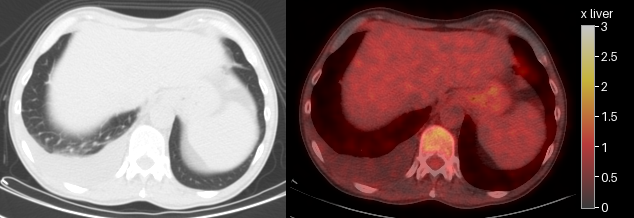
PET/CT with FDG, axial view (lung window); CT on the left, PET fused with CT on the right.
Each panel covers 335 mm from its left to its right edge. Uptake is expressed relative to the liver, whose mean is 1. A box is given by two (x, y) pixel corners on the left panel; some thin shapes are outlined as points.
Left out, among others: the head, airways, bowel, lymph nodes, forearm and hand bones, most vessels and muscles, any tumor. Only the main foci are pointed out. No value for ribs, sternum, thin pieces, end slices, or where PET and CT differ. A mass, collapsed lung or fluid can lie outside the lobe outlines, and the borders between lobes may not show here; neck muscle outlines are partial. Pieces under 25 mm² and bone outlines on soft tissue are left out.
Level of the lung bases and upper abdomen.
| Structure | Location | Uptake |
|---|---|---|
| liver | (57, 25)-(218, 115) | mean uptake on this slice 0.9 times the whole liver's mean |
| left lower lobe | outline (241, 61) (247, 61) (254, 68) (263, 94) (263, 139) (247, 170) (233, 183) (220, 189) (191, 188) (180, 183) (171, 170) (169, 137) (175, 116) (183, 127) (183, 157) (189, 166) (200, 171) (227, 171) (238, 166) (257, 142) (255, 102) (232, 69) | mean uptake 0.4 times the liver's |
| right lower lobe | outline (69, 32) (67, 46) (51, 68) (46, 81) (49, 86) (47, 103) (53, 119) (61, 127) (77, 134) (102, 125) (115, 114) (138, 108) (136, 119) (122, 135) (97, 153) (83, 157) (47, 152) (28, 133) (22, 117) (23, 90) (32, 75) (34, 63) (60, 36) | mean uptake 0.3 times the liver's |
| left upper lobe | (221, 38)-(246, 62) | - |
| spleen | (191, 104)-(252, 162) | mean uptake 0.9 times the liver's |
| stomach | (176, 80)-(218, 117) | mean uptake 1.2 times the liver's |
| aorta | (150, 104)-(173, 127) | mean uptake 0.7 times the liver's |
| inferior vena cava | (120, 90)-(135, 102) | - |
| left deep back muscles | (148, 182)-(190, 202) | mean uptake 0.5 times the liver's |
| right deep back muscles | (100, 180)-(139, 196) | mean uptake 0.4 times the liver's |
| vertebrae (parts of two levels) | (127, 126)-(163, 180) and (140, 191)-(143, 196) | mean uptake 1.4 times the liver's |
| right ribs | (22, 69)-(31, 84) and (15, 100)-(19, 113) and (22, 141)-(32, 160) and (116, 161)-(127, 176) and (64, 184)-(85, 192) | - |
| left ribs | (259, 80)-(266, 93) and (265, 107)-(269, 120) and (253, 144)-(262, 162) and (164, 159)-(171, 177) and (198, 191)-(217, 197) | - |